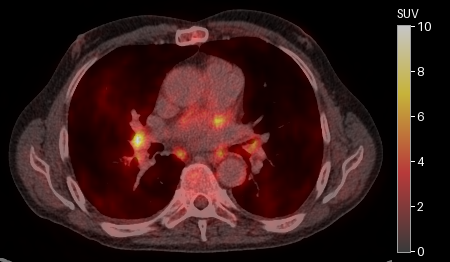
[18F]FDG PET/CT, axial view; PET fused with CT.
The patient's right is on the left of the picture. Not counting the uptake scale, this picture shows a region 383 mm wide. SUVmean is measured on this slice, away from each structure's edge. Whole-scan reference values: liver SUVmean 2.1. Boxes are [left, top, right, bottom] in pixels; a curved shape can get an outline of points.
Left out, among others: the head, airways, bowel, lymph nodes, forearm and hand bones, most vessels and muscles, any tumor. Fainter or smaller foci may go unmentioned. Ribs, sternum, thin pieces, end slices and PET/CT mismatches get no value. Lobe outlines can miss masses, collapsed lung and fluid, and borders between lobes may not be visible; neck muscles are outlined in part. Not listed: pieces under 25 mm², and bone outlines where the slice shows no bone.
Chest.
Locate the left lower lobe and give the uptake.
At [233, 143, 321, 216]; SUVmean about 1.1, below the liver.
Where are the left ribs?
At [281, 48, 317, 88] and [321, 114, 329, 142] and [316, 162, 329, 198] and [221, 192, 233, 206] and [262, 214, 303, 232].
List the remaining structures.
Right upper lobe: [81, 45, 197, 88]; SUVmean about 0.8, well below the liver
Left deep back muscles: [207, 222, 243, 239]; SUVmean about 0.8
Aorta: [164, 68, 203, 105] and [218, 159, 244, 187]; SUVmean about 1.7, below the liver
Pulmonary artery: [205, 63, 243, 115] and [144, 131, 166, 142]; SUVmean about 1.6, below the liver
Right scapula: outline 32,149 35,155 47,164 53,188 71,202 72,207 66,205 54,193 46,177 32,166 30,161
Sternum: [175, 26, 208, 45]
Right middle lobe: [68, 82, 157, 139]; SUVmean about 1.2, below the liver
Left atrium: [188, 131, 206, 142]
Right ribs: [67, 60, 94, 98] and [59, 128, 67, 161] and [67, 177, 86, 212] and outline 177,191 181,198 180,206 169,212 163,221 160,218 153,221 149,227 154,229 118,236 111,235 102,225 138,225 154,220 169,206
Vertebrae (parts of two levels): [165, 164, 236, 227] and [197, 221, 205, 238]; SUVmean about 2.5
Left upper lobe: [201, 37, 321, 145]; SUVmean about 0.7, well below the liver
Right lower lobe: [68, 126, 183, 221]; SUVmean about 1.1, below the liver
Right deep back muscles: [162, 220, 197, 239]; SUVmean about 0.9
Left scapula: outline 360,147 362,148 360,161 348,172 335,195 324,201 325,197 340,183 344,161; SUVmean about 1.1
There is a focus of increased uptake in the chest, right of the midline (peak over SUV 10, where the scale ends), at [123, 124, 147, 168]. Focal uptake in the chest, left of the midline, next to the pulmonary artery, at [214, 111, 232, 126]: peak SUV 6.5 in this picture. Focal uptake in the chest, left of the midline, next to the aorta, at [214, 143, 228, 162]: peak SUV 5.7 in this picture. Focal uptake in the chest, left of the midline, at [233, 135, 260, 159]: peak SUV 5.3 in this picture. A focus of increased uptake lies in the chest, right of the midline, next to the right lower lobe, at [173, 154, 187, 161]; peak SUV 4.7 in this picture. There is a focus of increased uptake in the chest, near the midline, next to the aorta (peak SUV 3.9 in this picture), at [185, 106, 198, 111].